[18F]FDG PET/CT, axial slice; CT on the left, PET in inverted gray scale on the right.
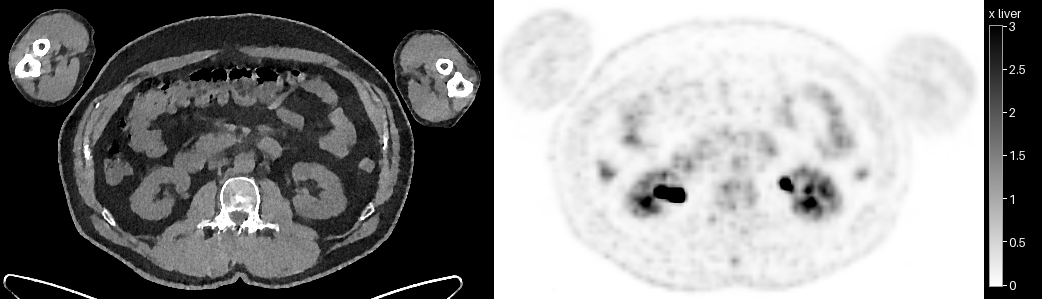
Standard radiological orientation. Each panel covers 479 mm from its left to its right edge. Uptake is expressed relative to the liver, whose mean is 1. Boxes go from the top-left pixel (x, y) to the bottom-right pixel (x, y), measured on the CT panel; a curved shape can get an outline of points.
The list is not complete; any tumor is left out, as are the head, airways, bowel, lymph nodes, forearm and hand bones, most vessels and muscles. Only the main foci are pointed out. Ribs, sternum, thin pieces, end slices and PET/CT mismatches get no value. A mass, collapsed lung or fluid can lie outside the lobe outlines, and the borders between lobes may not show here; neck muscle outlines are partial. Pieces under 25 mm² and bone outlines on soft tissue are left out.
Abdominal level.
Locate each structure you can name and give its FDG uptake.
| Structure | Location | Uptake |
|---|---|---|
| left kidney | (293, 163) to (345, 219) | mean uptake 1.7 times the liver's |
| right kidney | (130, 168) to (189, 219) | mean uptake 1.6 times the liver's |
| pancreas | (194, 132) to (235, 156) | mean uptake 0.6 times the liver's |
| aorta | (233, 152) to (255, 171) | mean uptake 0.9 times the liver's |
| inferior vena cava | (208, 155) to (226, 168) | - |
| left deep back muscles | (246, 230) to (315, 274) | mean uptake 0.2 times the liver's |
| right deep back muscles | (156, 230) to (234, 272) | mean uptake 0.2 times the liver's |
| left psoas | (261, 180) to (289, 220) | mean uptake 0.2 times the liver's |
| right psoas | (190, 183) to (215, 219) | mean uptake 0.2 times the liver's |
| vertebra | (197, 177) to (270, 234) | mean uptake 0.8 times the liver's |
| right rib | (102, 209) to (114, 225) | - |
| left rib | (361, 204) to (374, 219) | - |
On PET there is increased uptake at (285, 177) to (299, 192), (305, 182) to (326, 211) and (324, 183) to (337, 197), in or next to the left kidney (highest among them: peak over 3 x liver, where the scale ends). Increased uptake in or close to the right kidney lies at (141, 184) to (191, 211); peak over 3 x liver, where the scale ends.